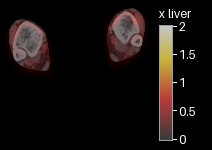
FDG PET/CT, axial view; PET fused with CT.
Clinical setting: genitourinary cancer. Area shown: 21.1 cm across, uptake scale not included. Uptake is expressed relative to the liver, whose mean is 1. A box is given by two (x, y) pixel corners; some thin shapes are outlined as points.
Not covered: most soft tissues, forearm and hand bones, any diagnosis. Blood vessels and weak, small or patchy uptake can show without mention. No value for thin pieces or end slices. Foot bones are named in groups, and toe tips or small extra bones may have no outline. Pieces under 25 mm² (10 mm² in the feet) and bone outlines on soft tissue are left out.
The slice passes through the lower legs.
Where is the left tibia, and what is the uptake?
At (112, 11)-(138, 43); mean uptake 0.1 times the liver's.
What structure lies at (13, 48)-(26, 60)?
Right fibula, mean uptake 0.1 times the liver's.
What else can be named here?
Left fibula: (131, 34)-(141, 46); mean uptake 0.1 times the liver's
Right tibia: (13, 21)-(42, 56); mean uptake 0.1 times the liver's